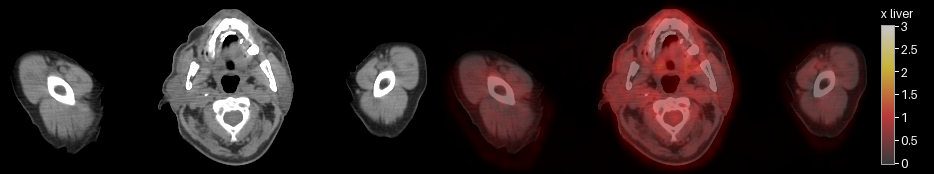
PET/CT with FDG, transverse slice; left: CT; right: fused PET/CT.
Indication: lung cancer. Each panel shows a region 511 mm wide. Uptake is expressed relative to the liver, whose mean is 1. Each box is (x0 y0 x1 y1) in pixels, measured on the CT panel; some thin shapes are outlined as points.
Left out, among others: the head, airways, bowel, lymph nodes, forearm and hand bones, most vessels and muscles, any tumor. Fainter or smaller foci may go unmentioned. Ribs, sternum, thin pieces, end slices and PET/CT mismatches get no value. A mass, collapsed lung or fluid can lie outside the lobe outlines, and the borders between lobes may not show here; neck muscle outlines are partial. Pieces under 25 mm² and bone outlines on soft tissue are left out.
Level of the upper cervical spine.
Left humerus, (374 70 395 96), about 0.3 x liver. Right humerus (47 75 73 103): about 0.4 x liver. Cervical vertebra at (214 97 249 140).